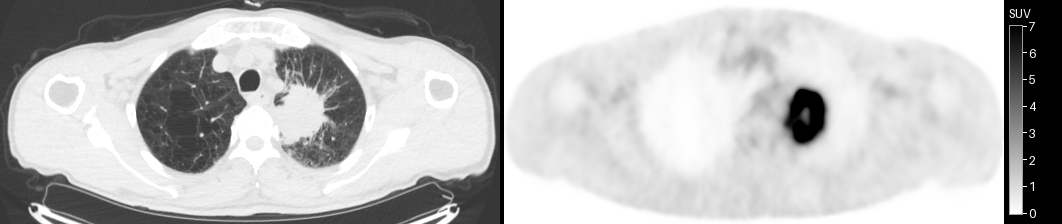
FDG PET/CT, transverse slice (lung window); left: CT; right: PET, darker meaning more uptake.
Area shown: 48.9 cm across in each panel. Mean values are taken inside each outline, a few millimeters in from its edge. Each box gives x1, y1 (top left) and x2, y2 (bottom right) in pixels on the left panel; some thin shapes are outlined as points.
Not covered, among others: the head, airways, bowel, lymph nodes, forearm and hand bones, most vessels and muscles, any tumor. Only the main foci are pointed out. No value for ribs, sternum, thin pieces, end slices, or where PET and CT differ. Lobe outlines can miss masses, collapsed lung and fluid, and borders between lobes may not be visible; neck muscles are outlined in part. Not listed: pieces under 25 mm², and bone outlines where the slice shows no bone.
The slice passes through the chest.
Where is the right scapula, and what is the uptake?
Outline 93,109 120,158 149,181 172,188 177,195 143,180 110,150 92,143 84,119; SUVmean 0.9.
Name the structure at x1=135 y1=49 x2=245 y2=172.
Right upper lobe, SUVmean 0.2.
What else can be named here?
Left ribs: x1=301 y1=37 x2=309 y2=47 and x1=342 y1=55 x2=357 y2=75 and x1=364 y1=109 x2=373 y2=131 and x1=273 y1=130 x2=277 y2=138 and x1=335 y1=153 x2=358 y2=173
Left upper lobe: x1=274 y1=45 x2=365 y2=168; SUVmean 0.4
Right deep back muscles: x1=220 y1=159 x2=251 y2=187; SUVmean 1.0
Right ribs: x1=191 y1=35 x2=207 y2=50 and x1=150 y1=55 x2=164 y2=72 and x1=127 y1=106 x2=135 y2=127 and x1=232 y1=127 x2=237 y2=142 and x1=143 y1=153 x2=170 y2=176
Sternum: x1=220 y1=17 x2=284 y2=40
Vertebrae (parts of two levels): x1=236 y1=106 x2=271 y2=126 and x1=228 y1=129 x2=280 y2=170; SUVmean 1.3
Left humerus: x1=424 y1=70 x2=457 y2=107; SUVmean 0.5
Right humerus: x1=45 y1=74 x2=84 y2=113; SUVmean 0.5
Aorta: x1=291 y1=121 x2=302 y2=131
Left scapula: outline 402,127 407,128 408,133 401,145 380,155 357,177 328,192 324,191 329,184 361,172 383,147 390,133; SUVmean 0.9
Left deep back muscles: x1=260 y1=160 x2=288 y2=187; SUVmean 0.9
Increased uptake in the left lung field, in or next to the left upper lobe covers x1=278 y1=87 x2=322 y2=145 (peak above SUV 7, the top of the scale).